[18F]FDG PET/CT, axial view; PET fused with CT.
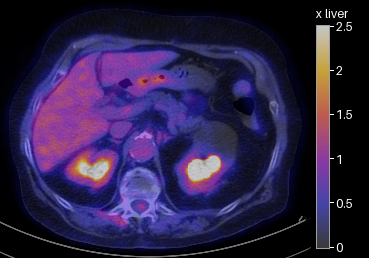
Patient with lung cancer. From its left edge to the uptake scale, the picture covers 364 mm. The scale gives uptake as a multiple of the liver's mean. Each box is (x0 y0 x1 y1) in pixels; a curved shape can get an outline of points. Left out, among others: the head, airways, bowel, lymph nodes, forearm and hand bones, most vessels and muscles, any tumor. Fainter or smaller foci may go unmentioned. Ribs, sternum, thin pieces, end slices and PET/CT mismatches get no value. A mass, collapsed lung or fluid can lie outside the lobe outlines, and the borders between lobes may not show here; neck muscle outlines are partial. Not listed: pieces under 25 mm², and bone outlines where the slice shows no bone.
Abdomen.
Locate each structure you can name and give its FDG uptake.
Anatomy and uptake:
Left adrenal gland: (163 134 173 142)
Right adrenal gland: (108 138 121 143)
Left kidney: (175 143 235 194); above 2.5 times the liver's mean, the top of the scale
Right kidney: (65 149 118 187); mean uptake 1.8 times the liver's
Liver: (33 52 109 171) and (101 51 178 86); mean uptake on this slice 1.1 times the whole liver's mean
Pancreas: (137 92 204 132); mean uptake 0.5 times the liver's
Stomach: (128 64 215 95); mean uptake 0.7 times the liver's
Aorta: (129 134 154 160); mean uptake 0.9 times the liver's
Inferior vena cava: (110 121 131 137); mean uptake 0.8 times the liver's
Portal and splenic vein: (91 105 144 118) and (168 120 177 133); mean uptake 0.8 times the liver's
Left deep back muscles: (146 217 200 234); mean uptake 0.5 times the liver's
Right deep back muscles: (79 216 134 232); mean uptake 0.5 times the liver's
Vertebrae (parts of two levels): (127 169 150 175) and (120 185 159 222)
Right ribs: (53 70 64 82) and (33 92 42 111) and (24 132 31 162) and (54 194 72 210) and (107 203 124 214)
Left ribs: (270 102 277 117) and (268 146 278 172) and (218 200 238 215) and (156 202 174 214)
Increased uptake in or close to the left kidney lies at (187 156 219 180); peak above 2.5 times the liver's mean, the top of the scale. Increased uptake in or close to the right kidney lies at (77 160 108 179); peak above 2.5 times the liver's mean, the top of the scale.